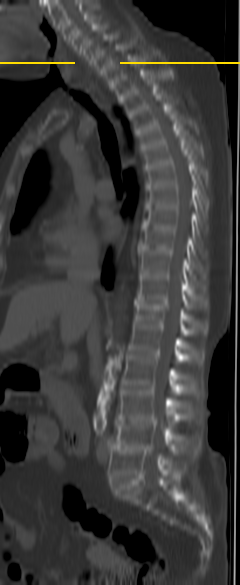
The yellow line on this side view shows where the following axial slice lies.
The line crosses the C6 vertebral body.
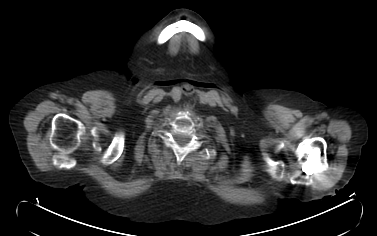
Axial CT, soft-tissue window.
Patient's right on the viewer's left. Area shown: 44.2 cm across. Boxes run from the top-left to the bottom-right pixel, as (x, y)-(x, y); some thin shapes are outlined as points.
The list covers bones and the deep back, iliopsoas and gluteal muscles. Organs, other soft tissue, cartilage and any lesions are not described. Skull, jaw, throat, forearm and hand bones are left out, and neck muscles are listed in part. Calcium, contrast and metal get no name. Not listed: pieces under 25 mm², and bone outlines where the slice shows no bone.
| Structure | Location |
|---|---|
| part of C5 | (178, 112)-(187, 114) |
| C6 vertebra | (170, 114)-(194, 132) |
| part of C7 | outline (157, 131) (170, 134) (180, 147) (191, 140) (189, 132) (196, 137) (205, 137) (203, 142) (178, 163) (173, 149) (154, 133) |
| part of T1 | (200, 149)-(208, 158) |
| left clavicle | (266, 158)-(282, 177) |
| right clavicle | (102, 138)-(122, 162) and (94, 142)-(99, 151) |
| left humerus | (297, 137)-(325, 174) |
| right humerus | (50, 113)-(82, 153) |
| left scapula | (291, 176)-(302, 182) |
| right scapula | (54, 152)-(74, 167) |
| left deep back muscles | (184, 152)-(205, 174) |
| right deep back muscles | (152, 144)-(172, 171) |